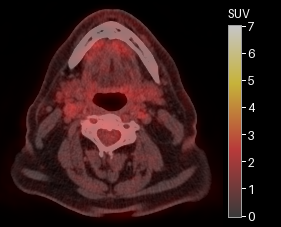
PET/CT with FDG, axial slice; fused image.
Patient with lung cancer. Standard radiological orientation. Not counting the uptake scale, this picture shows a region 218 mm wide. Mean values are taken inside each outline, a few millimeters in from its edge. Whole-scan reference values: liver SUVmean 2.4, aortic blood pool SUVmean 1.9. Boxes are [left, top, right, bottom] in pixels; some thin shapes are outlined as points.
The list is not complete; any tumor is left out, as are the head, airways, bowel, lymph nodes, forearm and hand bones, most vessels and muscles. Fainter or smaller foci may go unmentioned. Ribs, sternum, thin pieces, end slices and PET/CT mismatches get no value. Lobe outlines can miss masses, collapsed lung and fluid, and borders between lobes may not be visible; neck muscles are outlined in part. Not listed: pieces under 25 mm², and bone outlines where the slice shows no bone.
Level of the upper cervical spine.
Cervical vertebra [82, 114, 138, 156]: SUVmean 1.6.